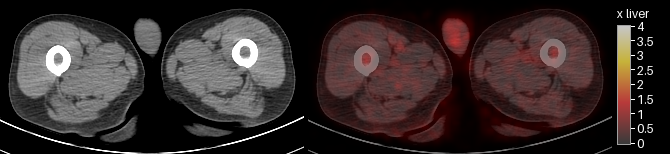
PET/CT with FDG, transverse slice; left: CT; right: fused PET/CT.
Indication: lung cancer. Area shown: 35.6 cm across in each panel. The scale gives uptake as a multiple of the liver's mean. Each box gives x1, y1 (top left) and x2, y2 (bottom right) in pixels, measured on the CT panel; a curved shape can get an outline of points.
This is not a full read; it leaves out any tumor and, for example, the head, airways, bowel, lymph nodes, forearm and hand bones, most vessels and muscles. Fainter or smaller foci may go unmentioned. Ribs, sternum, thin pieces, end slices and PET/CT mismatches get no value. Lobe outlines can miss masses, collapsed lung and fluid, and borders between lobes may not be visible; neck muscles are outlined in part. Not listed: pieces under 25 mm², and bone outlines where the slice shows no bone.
Level of the upper thighs, below the pelvic bones.
The left gluteus maximus is at x1=226 y1=87 x2=258 y2=112, mean uptake 0.4 times the liver's. Right gluteus maximus, x1=52 y1=99 x2=80 y2=119, mean uptake 0.4 times the liver's. Left femur, x1=232 y1=39 x2=257 y2=67, mean uptake 0.5 times the liver's. The right femur is at x1=46 y1=45 x2=70 y2=75, mean uptake 0.5 times the liver's.